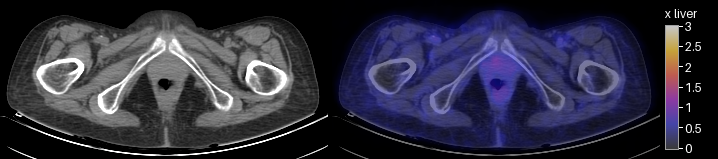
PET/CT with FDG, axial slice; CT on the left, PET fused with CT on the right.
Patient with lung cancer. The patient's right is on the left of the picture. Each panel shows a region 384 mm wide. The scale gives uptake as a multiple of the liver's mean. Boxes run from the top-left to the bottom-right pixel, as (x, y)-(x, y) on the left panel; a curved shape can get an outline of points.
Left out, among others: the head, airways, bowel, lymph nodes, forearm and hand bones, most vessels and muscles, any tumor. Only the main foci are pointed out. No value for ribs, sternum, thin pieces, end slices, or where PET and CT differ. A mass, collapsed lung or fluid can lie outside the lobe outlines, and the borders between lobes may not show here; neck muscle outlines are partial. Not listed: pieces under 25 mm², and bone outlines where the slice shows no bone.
The slice passes through the pelvis.
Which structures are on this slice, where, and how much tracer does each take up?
Outlined structures:
Left gluteus maximus: (197, 102)-(281, 127); about 0.3 x liver
Right gluteus maximus: outline (47, 95) (76, 102) (88, 110) (106, 115) (124, 112) (134, 116) (138, 123) (133, 126) (111, 126) (94, 122) (51, 107) (46, 102); about 0.3 x liver
Left iliopsoas muscle: (242, 51)-(254, 62)
Right iliopsoas muscle: (72, 42)-(89, 59); about 0.3 x liver
Left ischium and pubis: outline (171, 35) (176, 37) (182, 49) (207, 79) (232, 97) (228, 110) (219, 109) (210, 91) (193, 70) (168, 50); about 0.2 x liver
Right ischium and pubis: outline (159, 36) (166, 41) (165, 49) (144, 64) (125, 83) (119, 92) (115, 111) (103, 111) (98, 105) (98, 95) (121, 82); about 0.3 x liver
Left femur: (246, 60)-(287, 95); about 0.2 x liver
Right femur: (37, 58)-(83, 94); about 0.2 x liver